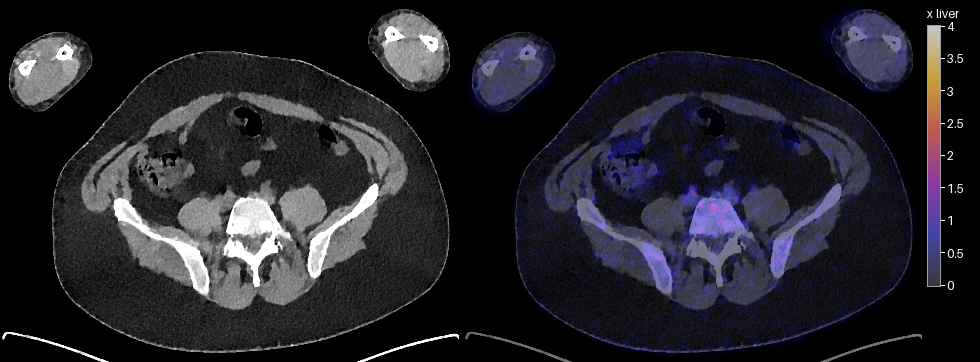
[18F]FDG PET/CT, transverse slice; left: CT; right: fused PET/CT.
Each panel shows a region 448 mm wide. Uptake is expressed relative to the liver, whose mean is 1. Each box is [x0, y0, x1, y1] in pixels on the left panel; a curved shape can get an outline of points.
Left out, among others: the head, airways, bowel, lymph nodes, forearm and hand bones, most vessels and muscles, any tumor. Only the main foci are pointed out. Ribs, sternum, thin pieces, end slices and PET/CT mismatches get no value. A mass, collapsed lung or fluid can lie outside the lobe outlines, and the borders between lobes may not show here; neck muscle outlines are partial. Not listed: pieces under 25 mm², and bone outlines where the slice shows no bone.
Pelvis.
Left iliac artery: [261, 186, 271, 191]. Right iliac artery at [225, 189, 233, 196]. Left iliac vein: [257, 189, 274, 204]. The right iliac vein is at [217, 195, 233, 207]. Left paraspinal muscles, [263, 257, 305, 301], about 0.2 x liver. Right paraspinal muscles, [212, 259, 251, 305], about 0.2 x liver. Left gluteus medius, [326, 208, 376, 265], about 0.2 x liver. Right gluteus medius, [120, 225, 188, 281], about 0.2 x liver. Left psoas muscle, [280, 188, 322, 227], about 0.2 x liver. The left iliacus muscle is at [315, 217, 331, 231]. Right iliopsoas muscle, [151, 199, 222, 241], about 0.2 x liver. Left iliac bone outline 375,181 380,185 378,197 331,234 321,260 320,273 317,278 310,279 307,273 310,241 351,213: about 0.7 x liver. Right iliac bone outline 120,196 129,202 141,224 160,236 197,248 208,271 208,295 201,295 193,287 183,257 174,247 118,220 113,199: about 0.6 x liver. Vertebra [227, 199, 289, 236] and outline 267,241 272,241 278,248 278,253 270,253 258,265 260,281 255,286 253,265 240,258 229,258 227,254 240,245 244,253 255,259: about 0.9 x liver.